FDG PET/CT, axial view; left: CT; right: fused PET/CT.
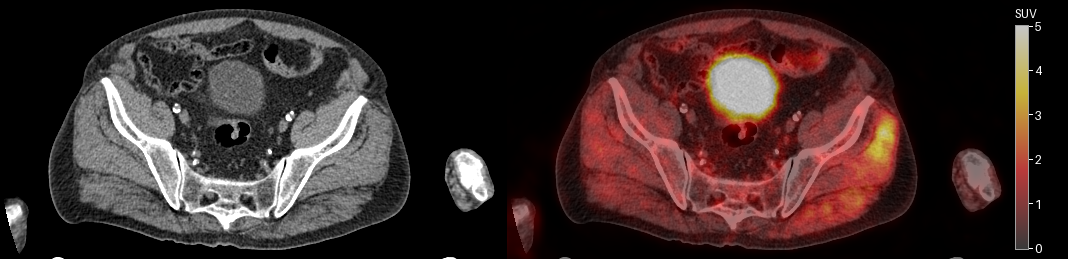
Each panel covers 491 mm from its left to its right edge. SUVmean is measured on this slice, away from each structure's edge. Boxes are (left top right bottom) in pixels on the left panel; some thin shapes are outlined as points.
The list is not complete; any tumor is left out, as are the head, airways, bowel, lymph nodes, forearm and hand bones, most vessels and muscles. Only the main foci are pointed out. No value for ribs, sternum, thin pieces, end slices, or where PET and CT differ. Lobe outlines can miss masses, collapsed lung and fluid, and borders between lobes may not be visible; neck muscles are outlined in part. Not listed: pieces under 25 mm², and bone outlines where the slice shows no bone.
Pelvic level.
Outlined structures:
Urinary bladder: (245 100 259 109) and (233 67 250 77) and (255 77 260 90)
Left iliac artery: (286 112 294 120)
Right iliac artery: (172 103 180 111)
Left iliac vein: (278 118 288 131)
Right iliac vein: (178 111 188 122)
Left deep back muscles: (238 218 260 234); SUVmean 0.8
Right deep back muscles: (189 214 219 231); SUVmean 0.7
Left gluteus maximus: (275 192 367 234); SUVmean 1.8
Right gluteus maximus: (78 175 179 228); SUVmean 1.1
Left gluteus medius: (306 118 388 193); SUVmean 2.1 outside the focus
Right gluteus medius: (74 101 151 182); SUVmean 1.4
Left gluteus minimus: outline 365,106 376,112 376,120 362,143 347,156 321,163 351,139 360,109; SUVmean 1.2
Right gluteus minimus: outline 97,91 102,92 111,122 137,147 139,156 109,139 101,130 92,110 92,97; SUVmean 1.1
Left iliopsoas: (292 91 356 146); SUVmean 1.0
Right iliopsoas: (117 80 171 137); SUVmean 1.0
Left ilium: outline 358,97 364,97 365,102 359,109 350,139 314,164 293,203 280,216 275,216 281,175 288,157 297,149 314,146 330,135; SUVmean 1.0
Right ilium: outline 103,78 108,78 113,84 130,119 146,134 165,140 176,154 180,174 176,208 164,197 143,151 115,126 106,87 101,82; SUVmean 1.1
Sacrum: (180 155 283 228); SUVmean 1.0
On PET there is increased uptake at (203 57 269 115), in or next to the urinary bladder (peak above SUV 5, the top of the scale).
There is a focus of increased uptake in the left gluteus medius (peak SUV 4.5 in this picture), at (373 129 380 135).